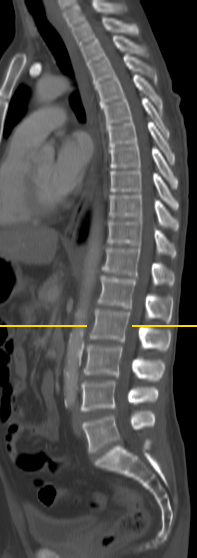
Sagittal CT along the spine; the yellow line, broken over the vertebra, marks the level of the next picture.
The slice is at L2.
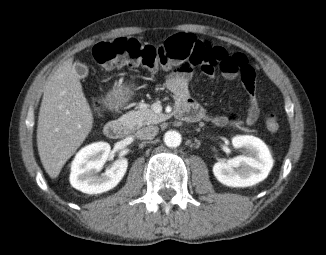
Transverse CT slice, soft-tissue window.
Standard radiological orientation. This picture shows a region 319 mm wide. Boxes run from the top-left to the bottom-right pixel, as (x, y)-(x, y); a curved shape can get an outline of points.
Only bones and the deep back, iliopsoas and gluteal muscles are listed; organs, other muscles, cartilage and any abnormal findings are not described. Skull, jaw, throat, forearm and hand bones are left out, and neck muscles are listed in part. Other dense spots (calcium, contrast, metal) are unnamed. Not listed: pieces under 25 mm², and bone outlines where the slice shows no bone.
Labeled structures:
- L2: (130, 154)-(198, 209)
- Left rib 10: (285, 104)-(292, 114)
- Left rib 11: (284, 160)-(291, 176)
- Right rib 11: (36, 172)-(46, 188)
- Right rib 12: (68, 203)-(78, 208)
- Left paraspinal muscles: (173, 200)-(249, 236)
- Right paraspinal muscles: (84, 206)-(163, 237)
- Left psoas muscle: (188, 157)-(212, 193)
- Right psoas muscle: (124, 160)-(141, 194)